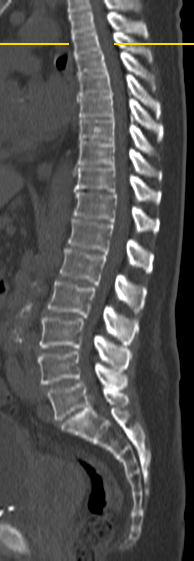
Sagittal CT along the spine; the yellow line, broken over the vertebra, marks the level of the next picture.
The slice is at T4.
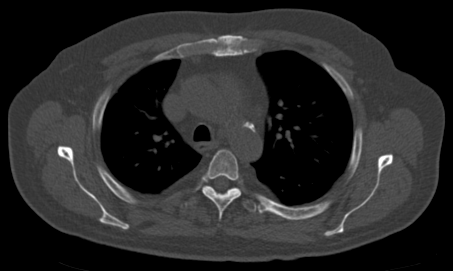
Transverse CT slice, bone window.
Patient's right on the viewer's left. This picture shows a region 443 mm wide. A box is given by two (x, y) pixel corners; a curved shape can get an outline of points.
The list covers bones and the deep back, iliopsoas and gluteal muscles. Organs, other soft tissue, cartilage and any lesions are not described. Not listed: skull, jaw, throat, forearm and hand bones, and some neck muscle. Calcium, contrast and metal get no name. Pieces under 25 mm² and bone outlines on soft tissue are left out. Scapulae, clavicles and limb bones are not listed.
[{"structure": "T4", "location": "(206, 149)-(237, 181) and outline (203, 188) (213, 189) (218, 194) (225, 194) (229, 189) (237, 189) (240, 195) (223, 208) (220, 218) (217, 205) (204, 195)"}, {"structure": "part of T5", "location": "(244, 202)-(256, 211)"}, {"structure": "left rib 3", "location": "(323, 64)-(353, 99)"}, {"structure": "left rib 4", "location": "(348, 129)-(361, 179)"}, {"structure": "left rib 5", "location": "outline (252, 193) (286, 208) (308, 208) (329, 203) (324, 210) (312, 216) (289, 219) (273, 211) (259, 211) (259, 201)"}, {"structure": "right rib 2", "location": "(151, 49)-(176, 60)"}, {"structure": "right rib 3", "location": "(92, 92)-(108, 130)"}, {"structure": "right rib 4", "location": "outline (99, 167) (136, 202) (128, 202) (117, 196) (103, 180)"}, {"structure": "right rib 5", "location": "(181, 176)-(203, 193)"}, {"structure": "sternum", "location": "(208, 35)-(250, 56)"}, {"structure": "left paraspinal muscles", "location": "(226, 204)-(264, 230)"}, {"structure": "right paraspinal muscles", "location": "(177, 200)-(215, 227)"}]